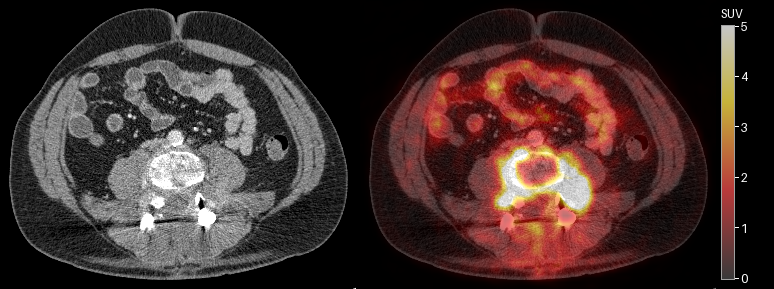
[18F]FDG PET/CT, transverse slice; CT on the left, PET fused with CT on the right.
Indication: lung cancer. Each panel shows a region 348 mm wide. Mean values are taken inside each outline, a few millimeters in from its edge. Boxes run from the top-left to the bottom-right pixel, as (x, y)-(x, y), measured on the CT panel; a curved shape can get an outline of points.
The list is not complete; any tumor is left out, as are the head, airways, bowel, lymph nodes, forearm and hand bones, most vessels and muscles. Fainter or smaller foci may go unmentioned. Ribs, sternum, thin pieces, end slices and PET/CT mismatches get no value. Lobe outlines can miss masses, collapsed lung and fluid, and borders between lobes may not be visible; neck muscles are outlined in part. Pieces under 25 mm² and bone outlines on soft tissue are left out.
The slice passes through the abdomen.
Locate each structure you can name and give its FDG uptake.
Aorta at (166, 130)-(182, 145). The inferior vena cava is at (149, 139)-(161, 144). Left deep back muscles (185, 220)-(245, 259): SUVmean 1.5. Right deep back muscles (111, 227)-(174, 262): SUVmean 1.2. Left psoas, (203, 145)-(242, 187), SUVmean 0.9. The right psoas is at (111, 151)-(145, 196), SUVmean 0.9. Vertebra (149, 151)-(204, 189) and (195, 194)-(199, 204) and (152, 197)-(162, 207): SUVmean 1.2.
Increased uptake in the abdomen, near the midline, next to the spine covers (136, 149)-(229, 209) (peak above SUV 5, the top of the scale).